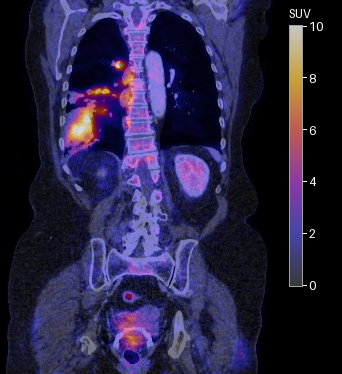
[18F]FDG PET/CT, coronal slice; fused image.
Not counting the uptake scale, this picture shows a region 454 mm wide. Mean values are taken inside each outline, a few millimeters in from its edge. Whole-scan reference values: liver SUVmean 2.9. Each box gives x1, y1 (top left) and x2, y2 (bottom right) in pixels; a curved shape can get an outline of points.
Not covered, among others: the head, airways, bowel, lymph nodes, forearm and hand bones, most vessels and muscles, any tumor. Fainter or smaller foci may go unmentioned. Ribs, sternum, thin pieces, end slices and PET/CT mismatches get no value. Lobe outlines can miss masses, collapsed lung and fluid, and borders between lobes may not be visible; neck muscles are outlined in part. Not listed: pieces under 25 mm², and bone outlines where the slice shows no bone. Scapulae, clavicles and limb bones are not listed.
The plane lies in the back part of the trunk.
Anatomy and uptake:
Left kidney: x1=174 y1=154 x2=209 y2=196; SUVmean about 3.3, similar to the liver
Right kidney: x1=97 y1=169 x2=104 y2=175
Left lower lobe: x1=161 y1=62 x2=220 y2=151; SUVmean about 0.6, well below the liver
Right lower lobe: x1=92 y1=96 x2=124 y2=156 and x1=69 y1=69 x2=123 y2=92 and x1=66 y1=98 x2=84 y2=111; SUVmean about 1.1, well below the liver
Left upper lobe: x1=147 y1=11 x2=211 y2=71; SUVmean about 0.6, well below the liver
Right upper lobe: x1=69 y1=17 x2=127 y2=87; SUVmean about 0.6, well below the liver
Spleen: x1=208 y1=148 x2=220 y2=161
Aorta: x1=144 y1=51 x2=165 y2=116; SUVmean about 2.5, similar to the liver
Right deep back muscles: x1=108 y1=202 x2=129 y2=240 and x1=116 y1=0 x2=126 y2=1
Left gluteus maximus: x1=205 y1=278 x2=235 y2=373; SUVmean about 1.0
Right gluteus maximus: x1=37 y1=263 x2=77 y2=373; SUVmean about 0.8
Left gluteus medius: x1=190 y1=249 x2=207 y2=307; SUVmean about 1.1
Right gluteus medius: x1=80 y1=245 x2=90 y2=276; SUVmean about 1.2
Left hip bone: x1=169 y1=239 x2=197 y2=294 and x1=167 y1=310 x2=189 y2=357; SUVmean about 1.3
Right hip bone: x1=90 y1=238 x2=108 y2=291 and x1=80 y1=335 x2=95 y2=354; SUVmean about 1.3
Sacrum: x1=105 y1=249 x2=174 y2=285; SUVmean about 2.0
Vertebrae (parts of 18 levels): x1=130 y1=0 x2=145 y2=3 and x1=140 y1=1 x2=157 y2=11 and x1=113 y1=2 x2=132 y2=13 and x1=123 y1=13 x2=146 y2=28 and x1=128 y1=31 x2=145 y2=42 and x1=130 y1=43 x2=145 y2=55 and x1=130 y1=56 x2=142 y2=68 and x1=132 y1=69 x2=140 y2=72 and x1=134 y1=78 x2=141 y2=79 and x1=130 y1=82 x2=143 y2=89 and x1=128 y1=92 x2=145 y2=104 and x1=126 y1=106 x2=150 y2=118 and x1=125 y1=121 x2=153 y2=134 and x1=127 y1=136 x2=155 y2=152 and x1=126 y1=152 x2=157 y2=168 and x1=151 y1=170 x2=157 y2=181 and x1=126 y1=174 x2=139 y2=184 and x1=132 y1=189 x2=145 y2=216 and x1=151 y1=189 x2=161 y2=204 and x1=132 y1=204 x2=137 y2=214 and x1=134 y1=205 x2=166 y2=231 and x1=129 y1=219 x2=133 y2=227 and outline 156,224 159,226 159,229 148,244 146,244 146,239 141,233 136,239 131,242 129,241 127,232 137,232 142,227 145,228 146,234 151,234 and x1=122 y1=235 x2=136 y2=249 and x1=143 y1=237 x2=160 y2=251; SUVmean about 2.9 outside the focus
Right ribs: x1=92 y1=12 x2=120 y2=20 and x1=124 y1=27 x2=125 y2=32 and x1=77 y1=28 x2=84 y2=36 and x1=71 y1=46 x2=76 y2=55 and x1=67 y1=65 x2=70 y2=73 and x1=63 y1=82 x2=67 y2=90 and x1=61 y1=97 x2=65 y2=107 and x1=59 y1=116 x2=63 y2=126 and x1=59 y1=138 x2=63 y2=149 and x1=122 y1=161 x2=126 y2=167 and x1=63 y1=164 x2=68 y2=173 and x1=74 y1=184 x2=81 y2=189
Left ribs: x1=158 y1=2 x2=170 y2=7 and x1=181 y1=13 x2=190 y2=20 and x1=148 y1=14 x2=154 y2=20 and x1=147 y1=27 x2=148 y2=31 and x1=196 y1=27 x2=203 y2=35 and x1=205 y1=46 x2=211 y2=55 and x1=210 y1=64 x2=216 y2=71 and x1=215 y1=81 x2=221 y2=89 and x1=218 y1=99 x2=221 y2=108 and x1=219 y1=117 x2=223 y2=126 and x1=221 y1=138 x2=224 y2=147 and x1=222 y1=162 x2=224 y2=169 and x1=216 y1=185 x2=220 y2=192
On PET there is increased uptake at x1=188 y1=164 x2=194 y2=169, in or next to the left kidney (peak SUV 4.6 in this picture).
Increased uptake in the chest, right of the midline, next to the right lower lobe covers x1=66 y1=59 x2=134 y2=145 (peak over SUV 10, where the scale ends). There is a focus of increased uptake in the spine (peak SUV 6.3 in this picture), at x1=145 y1=155 x2=151 y2=161. A focus of increased uptake lies in the chest, right of the midline, next to the spine and the right lower lobe, at x1=124 y1=116 x2=130 y2=127; peak SUV 6.0 in this picture. At the edge of a vertebra, degenerative change or muscle can take up FDG; infection, inflammation or a tumor can look the same.
There is also increased uptake at x1=118 y1=314 x2=140 y2=347 and x1=126 y1=293 x2=132 y2=298 (highest among them: peak SUV 7.1 in this picture).